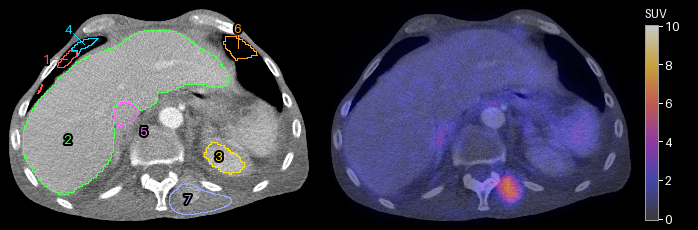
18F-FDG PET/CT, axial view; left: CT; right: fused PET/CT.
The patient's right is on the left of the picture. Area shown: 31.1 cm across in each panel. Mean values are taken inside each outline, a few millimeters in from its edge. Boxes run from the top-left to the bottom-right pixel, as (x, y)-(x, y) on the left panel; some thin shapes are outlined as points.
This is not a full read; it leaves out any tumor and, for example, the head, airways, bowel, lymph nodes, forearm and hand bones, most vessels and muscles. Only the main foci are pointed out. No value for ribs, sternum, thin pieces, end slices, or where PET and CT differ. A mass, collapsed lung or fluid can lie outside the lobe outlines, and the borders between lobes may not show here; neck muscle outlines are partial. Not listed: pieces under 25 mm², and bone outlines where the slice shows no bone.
Lower chest and upper abdomen.
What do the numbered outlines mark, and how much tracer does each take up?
1: lower lobe of the right lung
2: liver, mean SUV 1.3
3: left kidney, mean SUV 1.5, above the liver
4: middle lobe of the right lung
5: IVC, mean SUV 1.2, similar to the liver
6: upper lobe of the left lung
7: left paraspinal muscles, mean SUV 0.6 away from the focus
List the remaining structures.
Left adrenal: (203, 128)-(211, 135)
Right adrenal: (114, 130)-(122, 161)
Lower lobe of the left lung: (236, 56)-(282, 103); mean SUV 0.3, well below the liver
Spleen: (225, 105)-(274, 155); mean SUV 2.2, above the liver
Stomach with its contents: (189, 87)-(237, 127); mean SUV 1.7, above the liver
Aorta: (158, 107)-(182, 127); mean SUV 1.5, above the liver
Right paraspinal muscles: (100, 191)-(155, 215); mean SUV 0.7
Vertebrae (parts of two levels): (174, 153)-(182, 161) and (131, 156)-(142, 164) and (148, 159)-(171, 164) and (141, 175)-(148, 183) and (146, 178)-(174, 209); mean SUV 2.1
Right ribs: (41, 59)-(56, 78) and (18, 102)-(28, 115) and (12, 130)-(19, 149) and (26, 170)-(37, 186) and (101, 187)-(120, 197) and (58, 199)-(71, 207)
Left ribs: (265, 59)-(279, 75) and (283, 93)-(290, 106) and (292, 121)-(299, 137) and (281, 153)-(291, 169) and (254, 181)-(267, 191) and (201, 181)-(219, 190)
A focus of increased uptake lies at the edge of the left paraspinal muscles, at (176, 176)-(196, 199); SUV up to 6.6 here.